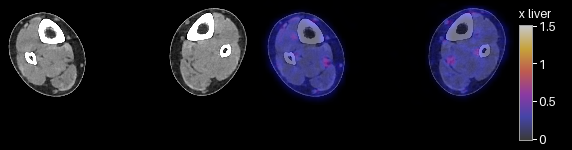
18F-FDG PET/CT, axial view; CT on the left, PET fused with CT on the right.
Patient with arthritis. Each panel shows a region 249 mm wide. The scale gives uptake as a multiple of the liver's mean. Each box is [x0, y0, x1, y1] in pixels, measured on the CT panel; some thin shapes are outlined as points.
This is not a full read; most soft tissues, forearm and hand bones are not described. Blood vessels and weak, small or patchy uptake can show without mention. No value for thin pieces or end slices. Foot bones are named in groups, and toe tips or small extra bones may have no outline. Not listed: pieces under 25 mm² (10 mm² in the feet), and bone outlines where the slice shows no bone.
Lower legs.
On this slice:
Left fibula: [220, 43, 231, 56]
Right fibula: [25, 51, 36, 64]
Left tibia: [188, 13, 214, 41]; about 0.1 x liver
Right tibia: [37, 17, 64, 44]; about 0.1 x liver